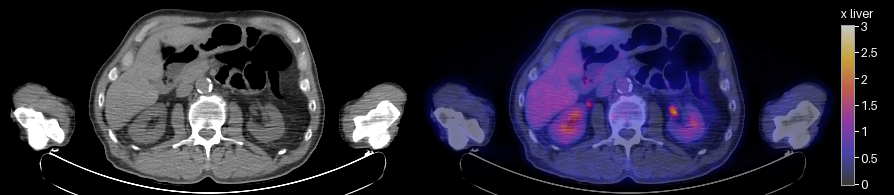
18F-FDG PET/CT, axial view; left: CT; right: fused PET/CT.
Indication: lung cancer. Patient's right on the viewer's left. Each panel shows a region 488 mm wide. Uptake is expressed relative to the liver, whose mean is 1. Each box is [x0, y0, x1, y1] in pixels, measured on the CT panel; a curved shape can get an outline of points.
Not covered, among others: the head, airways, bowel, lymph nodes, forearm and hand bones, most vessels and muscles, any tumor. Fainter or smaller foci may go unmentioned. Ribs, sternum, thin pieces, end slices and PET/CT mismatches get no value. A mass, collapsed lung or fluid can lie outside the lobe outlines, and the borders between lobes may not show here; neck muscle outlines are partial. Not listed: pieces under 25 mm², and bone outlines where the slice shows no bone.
The slice passes through the abdomen.
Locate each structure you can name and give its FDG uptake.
[{"structure": "gallbladder", "location": "[152, 80, 160, 87]"}, {"structure": "left kidney", "location": "[247, 106, 284, 140]", "uptake": "about 1.1 x liver"}, {"structure": "right kidney", "location": "[129, 104, 165, 143]", "uptake": "about 1.2 x liver"}, {"structure": "liver", "location": "outline 176,26 212,28 203,37 179,47 161,41 159,52 162,75 160,80 151,81 157,92 156,101 131,116 119,128 112,128 105,115 108,88 133,64 140,47 149,36", "uptake": "here 1.0 times the whole liver's mean"}, {"structure": "pancreas", "location": "[178, 61, 203, 82]", "uptake": "about 0.7 x liver"}, {"structure": "stomach with its contents", "location": "[194, 24, 260, 57]", "uptake": "about 0.4 x liver"}, {"structure": "aorta", "location": "[196, 77, 211, 93]"}, {"structure": "IVC", "location": "[176, 83, 192, 96]"}, {"structure": "left paraspinal muscles", "location": "[212, 145, 269, 176]", "uptake": "about 0.3 x liver"}, {"structure": "right paraspinal muscles", "location": "[138, 149, 204, 177]", "uptake": "about 0.4 x liver"}, {"structure": "left psoas muscle", "location": "[226, 104, 241, 135]", "uptake": "about 0.3 x liver"}, {"structure": "right psoas muscle", "location": "[171, 106, 185, 137]", "uptake": "about 0.3 x liver"}, {"structure": "left humerus", "location": "[353, 101, 398, 140]", "uptake": "about 0.1 x liver"}, {"structure": "right humerus", "location": "[15, 107, 63, 141]", "uptake": "about 0.2 x liver"}, {"structure": "vertebra", "location": "[173, 96, 230, 156]", "uptake": "about 0.7 x liver"}, {"structure": "right ribs", "location": "[109, 70, 114, 79] and [99, 94, 103, 105] and [109, 130, 115, 141]"}, {"structure": "left ribs", "location": "[301, 80, 309, 90] and [309, 101, 315, 109] and [306, 130, 311, 139] and [279, 150, 285, 153]"}]